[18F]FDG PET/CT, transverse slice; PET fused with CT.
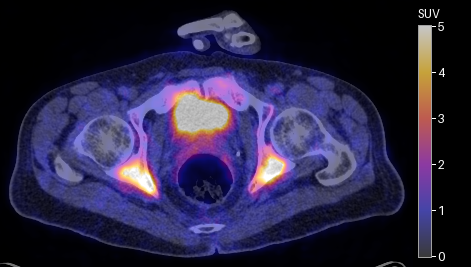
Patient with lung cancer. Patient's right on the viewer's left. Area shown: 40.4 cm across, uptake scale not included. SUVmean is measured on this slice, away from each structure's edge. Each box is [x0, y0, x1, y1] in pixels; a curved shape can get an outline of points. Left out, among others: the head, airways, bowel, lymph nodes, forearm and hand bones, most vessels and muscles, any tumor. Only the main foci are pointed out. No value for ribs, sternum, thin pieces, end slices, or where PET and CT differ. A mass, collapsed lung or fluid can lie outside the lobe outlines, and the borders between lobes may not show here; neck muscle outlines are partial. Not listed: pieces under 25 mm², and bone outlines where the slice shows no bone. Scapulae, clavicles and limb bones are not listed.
The slice passes through the pelvis.
Outlined structures:
- Left iliac or femoral artery: [275, 82, 284, 91]
- Right iliac or femoral artery: [118, 86, 127, 95]
- Left iliac or femoral vein: [264, 85, 276, 96]
- Right iliac or femoral vein: [126, 88, 137, 98]
- Left gluteus maximus: [228, 188, 347, 236]; mean SUV 0.6
- Right gluteus maximus: outline 47,182 66,186 103,186 135,205 170,217 185,229 187,239 169,241 136,225 63,201 47,190; mean SUV 0.7
- Right gluteus medius: [32, 128, 57, 175]; mean SUV 0.8
- Left iliopsoas muscle: [286, 83, 322, 110]; mean SUV 0.7
- Right iliopsoas muscle: [86, 89, 117, 108]; mean SUV 0.7
- Left pelvic bone: outline 217,76 233,77 241,89 273,106 263,129 263,138 293,159 290,170 268,179 251,193 248,186 258,164 258,114 251,105 245,110 237,110 220,99 206,98 203,83; mean SUV 1.8 away from the focus
- Right pelvic bone: outline 188,80 197,83 199,93 183,96 167,111 152,111 143,120 142,127 147,136 145,161 157,196 107,175 106,171 130,159 140,147 140,137 128,111 156,96 164,86; mean SUV 1.3 outside the focus
- Coccyx or lowest sacrum: [191, 223, 223, 232]
There is a focus of increased uptake in the left pelvic bone (peak above the display maximum of SUV 5), at [259, 157, 283, 182]. A focus of increased uptake lies in the right pelvic bone, at [122, 166, 154, 192]; peak above the display maximum of SUV 5.
There is also increased uptake at [174, 93, 228, 133] (peak above the display maximum of SUV 5).